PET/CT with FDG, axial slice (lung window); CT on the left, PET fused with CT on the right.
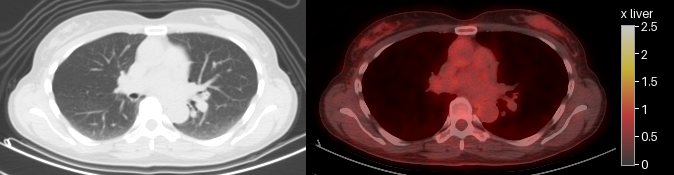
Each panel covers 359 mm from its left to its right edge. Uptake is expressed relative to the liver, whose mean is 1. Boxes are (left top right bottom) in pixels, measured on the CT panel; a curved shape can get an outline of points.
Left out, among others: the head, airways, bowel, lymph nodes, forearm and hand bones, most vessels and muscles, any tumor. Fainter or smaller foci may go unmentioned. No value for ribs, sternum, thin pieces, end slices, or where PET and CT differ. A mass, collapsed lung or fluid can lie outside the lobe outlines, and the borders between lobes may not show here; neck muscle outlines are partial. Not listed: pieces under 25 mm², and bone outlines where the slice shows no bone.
Thoracic level.
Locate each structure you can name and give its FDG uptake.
[{"structure": "left lower lobe", "location": "(173 99 245 139)", "uptake": "mean uptake 0.3 times the liver's"}, {"structure": "right lower lobe", "location": "(58 94 144 140)", "uptake": "mean uptake 0.3 times the liver's"}, {"structure": "left upper lobe", "location": "(167 32 258 110)", "uptake": "mean uptake 0.2 times the liver's"}, {"structure": "right upper lobe", "location": "(53 32 146 103)", "uptake": "mean uptake 0.2 times the liver's"}, {"structure": "left atrium", "location": "(158 82 165 88)"}, {"structure": "aorta", "location": "(138 41 162 65) and (167 102 187 122)", "uptake": "mean uptake 0.7 times the liver's"}, {"structure": "pulmonary artery", "location": "(162 48 180 70) and (123 80 143 91) and (199 100 206 109)", "uptake": "mean uptake 0.8 times the liver's"}, {"structure": "left deep back muscles", "location": "(155 138 185 152)", "uptake": "mean uptake 0.4 times the liver's"}, {"structure": "right deep back muscles", "location": "(120 137 148 154)", "uptake": "mean uptake 0.5 times the liver's"}, {"structure": "left scapula", "location": "(232 105 275 143)"}, {"structure": "right scapula", "location": "(30 108 74 143)"}, {"structure": "sternum", "location": "(145 26 166 34)"}, {"structure": "vertebrae (parts of two levels)", "location": "outline 146,99 154,99 159,104 160,123 175,134 175,139 170,140 162,134 153,137 142,134 133,141 127,141 127,136 141,125 140,104 and (150 140 153 148)"}, {"structure": "right ribs", "location": "(64 42 83 57) and (49 63 56 74) and (45 80 50 93) and (50 101 59 118) and (133 117 139 127) and (69 130 96 145) and (122 132 129 138)"}, {"structure": "left ribs", "location": "(231 39 245 49) and (254 60 261 73) and (257 81 263 96) and (243 105 253 122) and (163 115 170 124) and (174 130 189 138) and (198 134 230 145)"}]